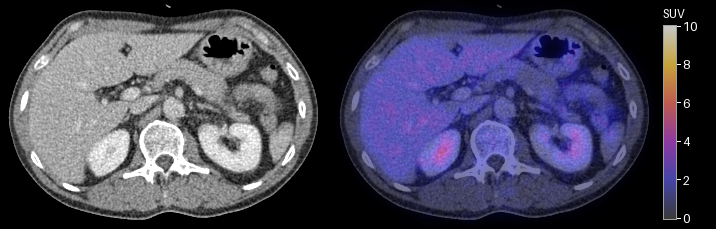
[18F]FDG PET/CT, transverse slice; left: CT; right: fused PET/CT.
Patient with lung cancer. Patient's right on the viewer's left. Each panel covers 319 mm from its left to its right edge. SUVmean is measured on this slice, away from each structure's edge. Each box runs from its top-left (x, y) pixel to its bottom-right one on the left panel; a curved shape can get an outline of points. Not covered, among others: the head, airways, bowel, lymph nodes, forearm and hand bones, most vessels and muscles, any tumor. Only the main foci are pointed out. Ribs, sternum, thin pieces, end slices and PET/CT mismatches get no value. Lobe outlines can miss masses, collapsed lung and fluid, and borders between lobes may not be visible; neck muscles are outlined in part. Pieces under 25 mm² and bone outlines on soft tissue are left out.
Abdomen.
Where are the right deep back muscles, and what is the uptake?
At (91, 180) to (161, 208); SUVmean 0.7.
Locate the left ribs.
At (287, 63) to (297, 78) and (299, 101) to (304, 115) and (282, 146) to (294, 163) and (244, 183) to (260, 188).
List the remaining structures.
Stomach: (198, 33) to (252, 77); SUVmean 1.5, below the liver
Liver: (28, 32) to (201, 182); SUVmean 2.2
Vertebra: outline (154, 121) (178, 128) (182, 135) (182, 159) (207, 169) (208, 173) (171, 170) (174, 158) (162, 153) (153, 161) (162, 171) (155, 170) (150, 179) (141, 174) (123, 177) (145, 167) (140, 134); SUVmean 1.9
Right psoas: (133, 150) to (141, 163)
Spleen: (268, 123) to (292, 160); SUVmean 1.4, below the liver
Right ribs: (34, 56) to (47, 68) and (21, 92) to (27, 109) and (31, 152) to (41, 166) and (64, 183) to (78, 189)
Pancreas: outline (178, 59) (187, 59) (221, 76) (226, 84) (223, 103) (243, 113) (249, 120) (231, 117) (223, 106) (205, 98) (197, 85) (190, 85) (183, 78) (170, 78) (153, 86) (151, 83) (156, 73); SUVmean 1.5, below the liver
Left kidney: (199, 123) to (261, 171); SUVmean 2.2, similar to the liver
Inferior vena cava: (130, 96) to (152, 114); SUVmean 1.8, below the liver
Left psoas: (187, 136) to (198, 158)
Left deep back muscles: (171, 173) to (237, 206); SUVmean 0.7
Right kidney: (87, 129) to (129, 175); SUVmean 2.9, above the liver
Aorta: (164, 99) to (184, 118); SUVmean 1.4, below the liver
Portal and splenic vein: (122, 87) to (140, 100) and (191, 84) to (201, 95)
Left adrenal gland: (196, 103) to (217, 111)
Right adrenal gland: (124, 115) to (129, 122)
Increased uptake in or close to the right kidney lies at (106, 146) to (114, 159); peak SUV 4.8 in this picture.